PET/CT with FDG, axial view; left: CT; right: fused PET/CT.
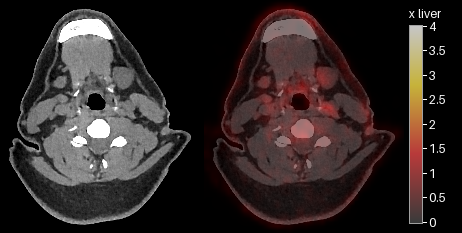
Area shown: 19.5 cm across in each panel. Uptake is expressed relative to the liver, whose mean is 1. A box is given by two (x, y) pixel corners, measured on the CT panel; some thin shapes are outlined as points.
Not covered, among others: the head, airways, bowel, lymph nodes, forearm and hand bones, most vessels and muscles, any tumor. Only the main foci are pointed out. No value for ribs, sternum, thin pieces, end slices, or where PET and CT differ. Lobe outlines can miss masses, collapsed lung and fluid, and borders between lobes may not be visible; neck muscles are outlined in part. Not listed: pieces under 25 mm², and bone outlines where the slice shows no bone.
Level of the middle cervical spine.
The left paraspinal muscles (part) are at (112, 161)-(118, 166). Cervical vertebrae (parts of two levels) at (89, 120)-(109, 137) and (72, 137)-(88, 148) and (107, 137)-(125, 151).